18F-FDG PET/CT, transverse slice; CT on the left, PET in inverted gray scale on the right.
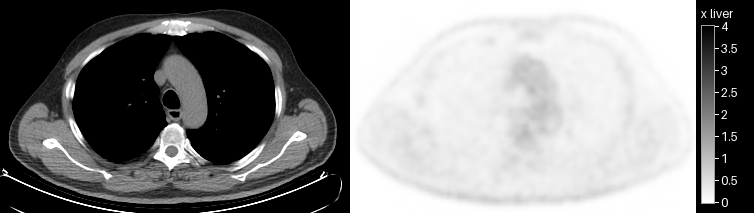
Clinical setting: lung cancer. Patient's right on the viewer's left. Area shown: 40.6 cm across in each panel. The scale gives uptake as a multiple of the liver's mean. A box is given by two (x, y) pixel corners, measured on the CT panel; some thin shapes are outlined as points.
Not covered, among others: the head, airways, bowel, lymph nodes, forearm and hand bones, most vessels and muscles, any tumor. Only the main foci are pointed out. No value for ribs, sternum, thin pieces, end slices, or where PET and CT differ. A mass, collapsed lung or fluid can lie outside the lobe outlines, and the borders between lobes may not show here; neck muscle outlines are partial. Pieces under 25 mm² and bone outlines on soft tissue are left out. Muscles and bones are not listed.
The slice passes through the chest.
Outlined structures:
Left lower lobe: (191, 127)-(262, 163); mean uptake 0.2 times the liver's
Left upper lobe: (175, 32)-(273, 157); mean uptake 0.2 times the liver's
Right upper lobe: (73, 33)-(171, 160); mean uptake 0.2 times the liver's
Aorta: (164, 55)-(207, 127); mean uptake 0.8 times the liver's